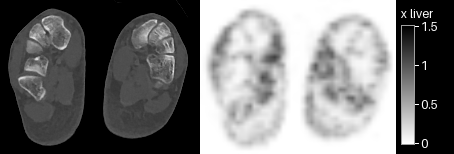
FDG PET/CT, axial view (bone window); CT on the left, PET in inverted gray scale on the right.
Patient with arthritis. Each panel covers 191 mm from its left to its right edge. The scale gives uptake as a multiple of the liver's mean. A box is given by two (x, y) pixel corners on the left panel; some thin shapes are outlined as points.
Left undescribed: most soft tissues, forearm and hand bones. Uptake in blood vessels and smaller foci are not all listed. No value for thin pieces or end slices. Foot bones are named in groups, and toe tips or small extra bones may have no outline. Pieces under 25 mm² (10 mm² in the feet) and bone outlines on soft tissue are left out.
The slice passes through the ankles or feet.
On this slice:
- Left tarsal bones: (132, 18)-(175, 86); mean uptake 0.1 times the liver's
- Right tarsal bones: (18, 14)-(69, 99); mean uptake 0.1 times the liver's